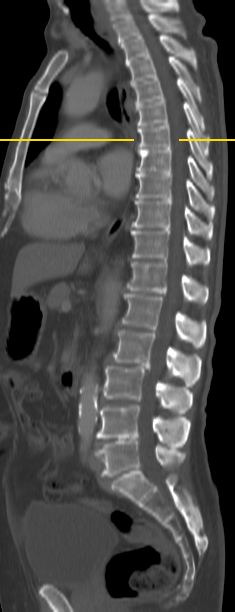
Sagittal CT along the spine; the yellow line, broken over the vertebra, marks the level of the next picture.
The line runs through the body of T7.
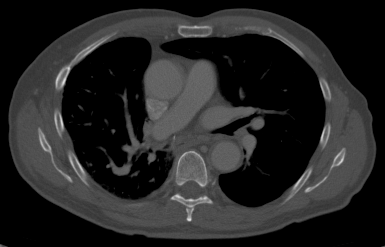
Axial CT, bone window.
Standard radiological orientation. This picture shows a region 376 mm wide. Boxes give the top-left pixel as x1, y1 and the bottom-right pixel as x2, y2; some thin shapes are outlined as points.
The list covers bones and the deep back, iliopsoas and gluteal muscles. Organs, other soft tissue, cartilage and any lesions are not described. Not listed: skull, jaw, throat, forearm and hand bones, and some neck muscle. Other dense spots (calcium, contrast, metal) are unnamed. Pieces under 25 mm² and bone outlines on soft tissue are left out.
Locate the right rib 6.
At x1=54 y1=111 x2=62 y2=137.
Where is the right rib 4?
At x1=63 y1=35 x2=110 y2=74.
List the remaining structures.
Left paraspinal muscles: x1=196 y1=206 x2=232 y2=225
Left rib 5: x1=320 y1=78 x2=330 y2=100
Left rib 4: x1=265 y1=29 x2=304 y2=56
Part of T6: x1=187 y1=208 x2=193 y2=220
T7: x1=176 y1=151 x2=207 y2=187 and x1=171 y1=194 x2=212 y2=207
Right scapula: x1=38 y1=129 x2=71 y2=181
Right rib 7: x1=70 y1=152 x2=89 y2=187
Right rib 5: x1=56 y1=67 x2=67 y2=90
Left scapula: x1=305 y1=148 x2=345 y2=192
Right paraspinal muscles: x1=148 y1=203 x2=184 y2=220
Left rib 6: x1=320 y1=123 x2=329 y2=150
Sternum: x1=178 y1=25 x2=212 y2=36
Left rib 7: x1=282 y1=167 x2=310 y2=203